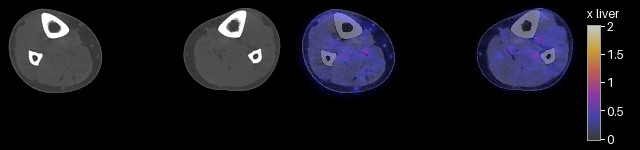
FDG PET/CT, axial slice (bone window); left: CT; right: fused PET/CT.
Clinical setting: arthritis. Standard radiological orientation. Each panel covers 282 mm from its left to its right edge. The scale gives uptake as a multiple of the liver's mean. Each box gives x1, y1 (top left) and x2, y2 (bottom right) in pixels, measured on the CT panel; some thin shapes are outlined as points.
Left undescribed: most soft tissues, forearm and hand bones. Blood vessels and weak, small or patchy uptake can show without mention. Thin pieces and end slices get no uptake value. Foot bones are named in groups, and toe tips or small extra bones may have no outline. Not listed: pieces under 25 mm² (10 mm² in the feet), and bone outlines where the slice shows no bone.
Lower legs.
[{"structure": "left fibula", "location": "x1=248 y1=48 x2=262 y2=62"}, {"structure": "right fibula", "location": "x1=28 y1=49 x2=43 y2=65"}, {"structure": "left tibia", "location": "x1=219 y1=9 x2=247 y2=38", "uptake": "mean uptake 0.1 times the liver's"}, {"structure": "right tibia", "location": "x1=41 y1=11 x2=69 y2=38", "uptake": "mean uptake 0.1 times the liver's"}]